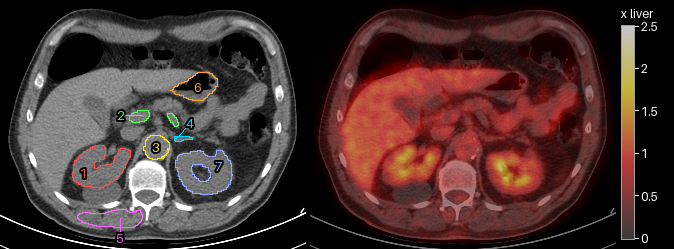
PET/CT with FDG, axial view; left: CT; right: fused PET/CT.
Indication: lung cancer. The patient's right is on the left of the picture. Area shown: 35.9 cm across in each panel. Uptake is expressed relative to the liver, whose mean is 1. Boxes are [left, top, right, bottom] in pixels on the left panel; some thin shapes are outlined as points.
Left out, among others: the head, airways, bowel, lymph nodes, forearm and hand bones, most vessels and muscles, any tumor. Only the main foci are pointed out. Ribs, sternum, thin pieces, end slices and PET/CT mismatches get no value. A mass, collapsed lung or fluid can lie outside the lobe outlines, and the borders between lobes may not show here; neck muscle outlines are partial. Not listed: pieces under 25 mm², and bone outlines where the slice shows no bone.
Abdomen.
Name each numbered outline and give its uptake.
1: right kidney, mean uptake 1.2 times the liver's
2: portal and splenic vein
3: aorta, mean uptake 0.8 times the liver's
4: left adrenal gland
5: right deep back muscles, mean uptake 0.3 times the liver's
6: stomach, mean uptake 0.4 times the liver's
7: left kidney, mean uptake 1.1 times the liver's
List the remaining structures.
Gallbladder: [83, 95, 109, 125]; mean uptake 0.5 times the liver's
Liver: outline 101,68 117,68 119,71 174,68 195,72 168,90 140,91 132,88 125,97 108,107 96,95 85,95 82,103 93,120 103,128 105,136 73,153 64,171 61,187 55,189 42,175 33,152 32,124 47,95 56,86 69,78; here 1.0 times the whole liver's mean
Pancreas: [151, 98, 185, 116] and [206, 133, 219, 143]; mean uptake 0.6 times the liver's
Inferior vena cava: [120, 126, 142, 140]; mean uptake 0.8 times the liver's
Left deep back muscles: [151, 208, 219, 230]; mean uptake 0.3 times the liver's
Vertebra: [129, 161, 165, 219]; mean uptake 0.5 times the liver's
Right ribs: [27, 110, 31, 121] and [29, 153, 35, 166] and [54, 192, 67, 203] and [102, 202, 118, 207]
Left ribs: [275, 122, 280, 132] and [262, 164, 270, 176] and [228, 196, 240, 205] and [175, 203, 192, 210]
On PET there is increased uptake at [190, 164, 194, 168], in or next to the left kidney (peak uptake 2.1 times the liver's mean).